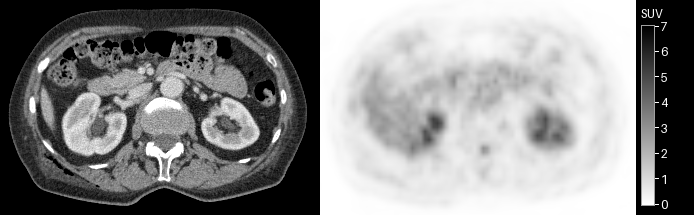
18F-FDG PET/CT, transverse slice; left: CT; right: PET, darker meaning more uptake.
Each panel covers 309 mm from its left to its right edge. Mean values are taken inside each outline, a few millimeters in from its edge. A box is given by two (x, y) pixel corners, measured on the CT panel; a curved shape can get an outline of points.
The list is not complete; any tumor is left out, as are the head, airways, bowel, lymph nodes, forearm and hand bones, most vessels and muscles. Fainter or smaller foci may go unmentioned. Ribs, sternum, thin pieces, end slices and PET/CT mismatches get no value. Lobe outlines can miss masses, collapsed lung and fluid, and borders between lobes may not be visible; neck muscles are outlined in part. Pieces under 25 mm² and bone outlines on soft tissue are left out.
Abdomen.
Structures:
Left kidney: (202, 97)-(258, 148)
Right kidney: (62, 92)-(126, 154)
Liver: (40, 88)-(53, 128); SUVmean about 2.3
Pancreas: (113, 69)-(144, 90); SUVmean about 2.1
Aorta: (160, 77)-(182, 96); SUVmean about 2.0
Inferior vena cava: (130, 83)-(150, 98)
Left deep back muscles: (173, 154)-(238, 187); SUVmean about 0.6
Right deep back muscles: (88, 157)-(155, 188); SUVmean about 0.7
Left psoas: (190, 125)-(193, 134)
Right psoas: (133, 122)-(139, 138)
Vertebrae (parts of two levels): (147, 97)-(179, 110) and (147, 143)-(152, 153) and (177, 143)-(182, 151) and (150, 146)-(179, 181)
Right ribs: (39, 60)-(47, 71) and (30, 99)-(35, 111) and (43, 142)-(53, 151) and (90, 165)-(107, 167)
Left ribs: (268, 55)-(275, 65) and (280, 91)-(286, 102) and (273, 129)-(279, 142)
On PET there is increased uptake at (215, 116)-(227, 139) and (234, 134)-(239, 139), in or next to the left kidney (highest among them: peak SUV 4.9 in this picture). On PET there is increased uptake at (103, 130)-(111, 142) and (110, 116)-(121, 129), in or next to the right kidney (highest among them: peak SUV 5.3 in this picture).